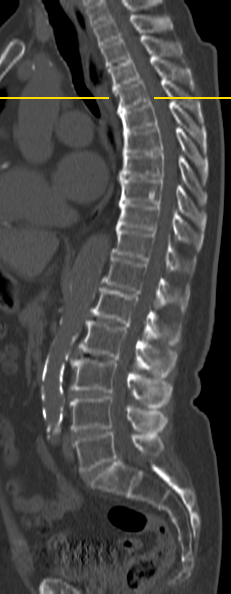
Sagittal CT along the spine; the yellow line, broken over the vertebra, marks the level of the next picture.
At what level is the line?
Level: T5.
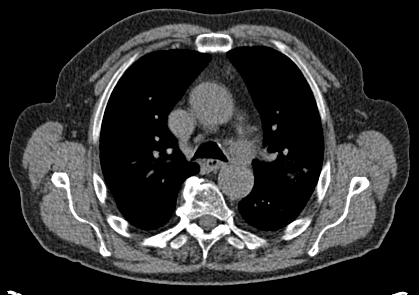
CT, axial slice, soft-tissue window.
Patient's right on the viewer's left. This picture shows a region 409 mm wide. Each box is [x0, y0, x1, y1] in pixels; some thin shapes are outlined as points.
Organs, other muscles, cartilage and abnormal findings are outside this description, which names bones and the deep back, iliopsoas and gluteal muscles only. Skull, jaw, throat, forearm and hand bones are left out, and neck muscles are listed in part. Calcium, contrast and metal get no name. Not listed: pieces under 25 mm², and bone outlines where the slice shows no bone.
On this slice:
- T5 vertebra: [185, 180, 232, 218] and outline 226,229 228,232 209,246 205,257 203,247 189,231 209,235
- Part of T6: [172, 236, 185, 246] and [229, 238, 242, 246] and [187, 224, 202, 232] and [213, 224, 226, 232]
- Left 3rd rib: outline 289,50 299,59 316,84 322,99 325,117 321,118 317,99 306,76 300,67 285,54
- Left 4th rib: [318, 164, 329, 201]
- Left 5th rib: [283, 219, 308, 238]
- Left 6th rib: [247, 235, 263, 248] and [228, 217, 242, 235]
- Right 3rd rib: outline 127,64 109,93 97,138 93,140 93,124 104,92 116,72
- Right 4th rib: [93, 175, 105, 201]
- Right 5th rib: [109, 216, 129, 235]
- Right 6th rib: outline 180,214 188,218 184,228 168,239 163,246 146,244 147,239 175,227 181,220
- Sternum: [196, 33, 231, 51]
- Left scapula: outline 354,177 364,177 368,185 350,198 344,218 321,234 316,252 310,254 309,251 321,231 343,214 350,182
- Right scapula: outline 57,172 62,172 67,175 73,210 80,218 92,223 97,227 96,228 109,254 104,255 101,253 101,241 95,229 88,222 78,220 72,213 69,206 67,191 63,187 55,185 52,181 53,174
- Left deep back muscles: [212, 243, 248, 263]
- Right deep back muscles: [164, 241, 199, 263]